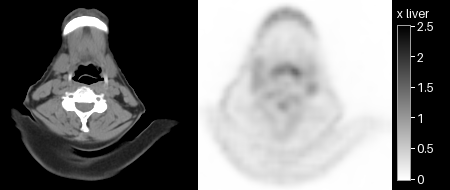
PET/CT with FDG, axial view; CT on the left, PET in inverted gray scale on the right.
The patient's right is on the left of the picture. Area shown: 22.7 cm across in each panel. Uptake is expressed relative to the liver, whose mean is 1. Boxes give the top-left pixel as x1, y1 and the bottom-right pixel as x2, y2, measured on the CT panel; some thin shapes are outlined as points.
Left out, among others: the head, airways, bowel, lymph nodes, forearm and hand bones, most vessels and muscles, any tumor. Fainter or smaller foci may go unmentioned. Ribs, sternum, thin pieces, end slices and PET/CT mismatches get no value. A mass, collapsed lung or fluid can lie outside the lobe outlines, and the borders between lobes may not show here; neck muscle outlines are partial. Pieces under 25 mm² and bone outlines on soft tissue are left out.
Level of the middle cervical spine.
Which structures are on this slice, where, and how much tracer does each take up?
Cervical vertebra: outline 82,87 88,88 97,96 102,94 105,104 103,111 93,111 88,115 86,131 81,129 83,124 78,114 63,105 67,92 73,93; about 0.7 x liver